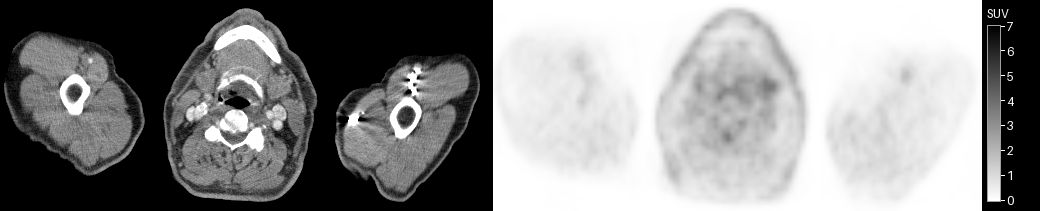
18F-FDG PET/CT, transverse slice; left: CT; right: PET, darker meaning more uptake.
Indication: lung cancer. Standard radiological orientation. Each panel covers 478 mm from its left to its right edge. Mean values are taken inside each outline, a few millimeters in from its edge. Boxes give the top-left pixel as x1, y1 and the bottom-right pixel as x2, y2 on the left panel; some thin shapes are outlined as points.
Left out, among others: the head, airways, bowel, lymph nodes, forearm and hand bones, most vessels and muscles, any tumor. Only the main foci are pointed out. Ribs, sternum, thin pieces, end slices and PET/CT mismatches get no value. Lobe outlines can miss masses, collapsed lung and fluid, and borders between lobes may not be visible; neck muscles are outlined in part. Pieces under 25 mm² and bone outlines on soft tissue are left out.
Level of the middle cervical spine.
| Structure | Location | Uptake |
|---|---|---|
| left humerus | x1=390 y1=94 x2=420 y2=138 | SUVmean 0.7 |
| right humerus | x1=60 y1=74 x2=89 y2=114 | SUVmean 0.6 |
| cervical vertebrae (parts of two levels) | x1=226 y1=110 x2=247 y2=125 and x1=220 y1=120 x2=228 y2=129 and outline 212,126 219,130 223,139 232,146 242,143 254,129 259,129 262,140 251,145 243,143 231,148 222,140 211,140 206,137 206,130 and x1=252 y1=141 x2=262 y2=149 | - |